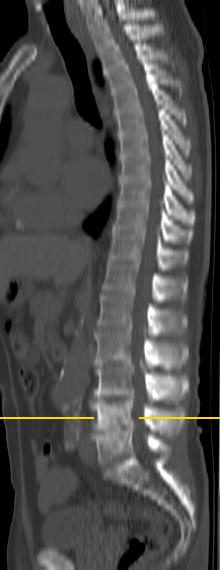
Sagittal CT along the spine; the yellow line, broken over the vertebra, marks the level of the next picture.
The line runs through the body of L4.
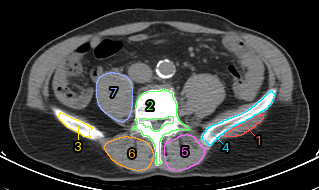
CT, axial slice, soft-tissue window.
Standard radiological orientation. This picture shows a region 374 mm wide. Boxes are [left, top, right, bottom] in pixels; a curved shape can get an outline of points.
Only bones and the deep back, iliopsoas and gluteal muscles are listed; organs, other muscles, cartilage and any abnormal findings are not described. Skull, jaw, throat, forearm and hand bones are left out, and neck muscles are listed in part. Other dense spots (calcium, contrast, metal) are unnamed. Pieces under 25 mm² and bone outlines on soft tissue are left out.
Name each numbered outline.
1: left gluteus medius
2: L4 vertebra
3: right ilium
4: left ilium
5: left deep back muscles
6: right deep back muscles
7: right psoas
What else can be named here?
Left psoas: [184, 75, 221, 116]